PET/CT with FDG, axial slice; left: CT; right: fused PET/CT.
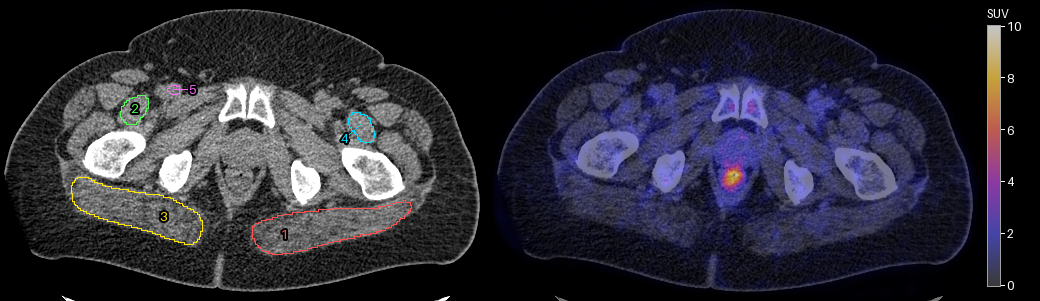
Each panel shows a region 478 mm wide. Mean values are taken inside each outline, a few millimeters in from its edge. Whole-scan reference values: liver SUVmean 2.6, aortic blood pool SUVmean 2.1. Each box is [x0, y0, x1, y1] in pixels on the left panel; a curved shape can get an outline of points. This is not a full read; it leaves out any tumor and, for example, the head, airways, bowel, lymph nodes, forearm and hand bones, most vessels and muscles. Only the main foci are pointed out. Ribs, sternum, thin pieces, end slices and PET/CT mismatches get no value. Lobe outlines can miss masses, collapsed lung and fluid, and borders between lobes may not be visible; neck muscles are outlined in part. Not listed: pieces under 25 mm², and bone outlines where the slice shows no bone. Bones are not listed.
The slice passes through the pelvis.
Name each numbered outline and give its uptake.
1: left gluteus maximus, SUVmean about 0.7
2: right iliopsoas, SUVmean about 1.2
3: right gluteus maximus, SUVmean about 0.7
4: left iliopsoas, SUVmean about 0.9
5: right femoral vein
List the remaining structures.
Left femoral artery: [332, 98, 339, 105]
Right femoral artery: [158, 86, 165, 93]
Left femoral vein: [318, 95, 325, 105]
Further areas of uptake in the abdomen or pelvis: [229, 164, 249, 188]; peak SUV 9.5 in this picture.